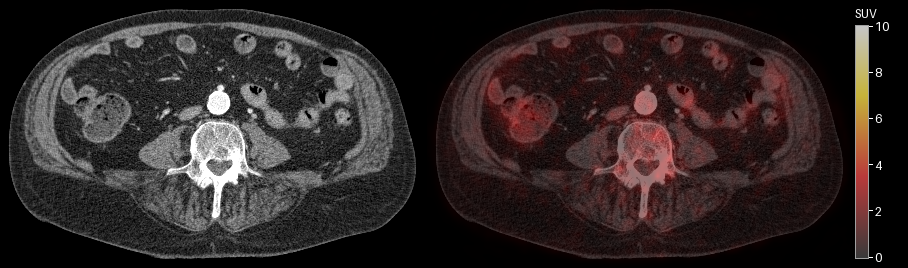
PET/CT with FDG, transverse slice; CT on the left, PET fused with CT on the right.
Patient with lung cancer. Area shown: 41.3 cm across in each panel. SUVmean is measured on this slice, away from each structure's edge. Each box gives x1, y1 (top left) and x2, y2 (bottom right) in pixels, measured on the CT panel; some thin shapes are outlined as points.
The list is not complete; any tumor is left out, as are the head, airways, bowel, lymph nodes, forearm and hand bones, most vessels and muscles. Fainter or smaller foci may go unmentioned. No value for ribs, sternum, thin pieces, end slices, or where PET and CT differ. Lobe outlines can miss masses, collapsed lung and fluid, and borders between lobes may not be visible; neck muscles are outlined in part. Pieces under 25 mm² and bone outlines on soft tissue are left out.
Abdominal level.
Aorta x1=208 y1=90 x2=230 y2=114: SUVmean 1.7. The inferior vena cava is at x1=180 y1=106 x2=201 y2=120. The left deep back muscles are at x1=225 y1=181 x2=289 y2=229, SUVmean 0.6. The right deep back muscles are at x1=140 y1=180 x2=210 y2=228, SUVmean 0.7. Left psoas, x1=246 y1=124 x2=285 y2=166, SUVmean 0.9. Right psoas, x1=143 y1=130 x2=182 y2=166, SUVmean 0.6. Vertebrae (parts of two levels) outline 208,121 233,124 241,132 245,162 257,173 238,172 234,180 227,179 221,189 216,217 212,215 214,181 211,177 206,175 198,183 187,172 168,174 169,169 189,163 192,136 and x1=202 y1=178 x2=210 y2=186: SUVmean 1.8.